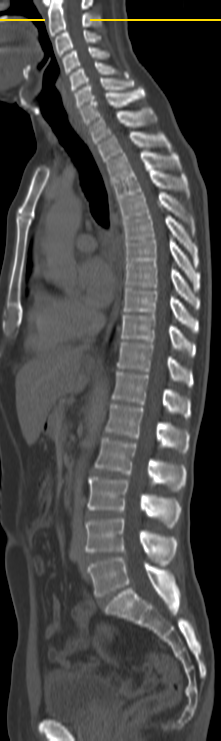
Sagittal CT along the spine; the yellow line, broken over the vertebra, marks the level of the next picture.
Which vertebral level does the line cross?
The line crosses the C2 vertebral body.
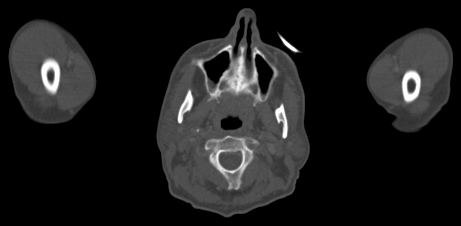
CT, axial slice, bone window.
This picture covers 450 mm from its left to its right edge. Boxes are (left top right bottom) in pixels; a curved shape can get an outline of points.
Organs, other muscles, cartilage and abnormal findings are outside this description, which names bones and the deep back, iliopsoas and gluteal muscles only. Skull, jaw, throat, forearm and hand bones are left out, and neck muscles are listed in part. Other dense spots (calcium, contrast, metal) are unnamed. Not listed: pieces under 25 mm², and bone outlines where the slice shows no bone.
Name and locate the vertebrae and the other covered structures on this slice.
On this slice:
- C2 vertebra: (204 135 257 188)
- Left humerus: (401 68 420 103)
- Right humerus: (41 57 60 95)